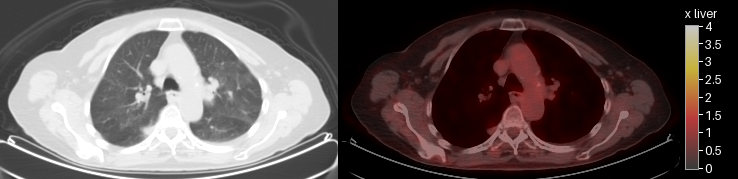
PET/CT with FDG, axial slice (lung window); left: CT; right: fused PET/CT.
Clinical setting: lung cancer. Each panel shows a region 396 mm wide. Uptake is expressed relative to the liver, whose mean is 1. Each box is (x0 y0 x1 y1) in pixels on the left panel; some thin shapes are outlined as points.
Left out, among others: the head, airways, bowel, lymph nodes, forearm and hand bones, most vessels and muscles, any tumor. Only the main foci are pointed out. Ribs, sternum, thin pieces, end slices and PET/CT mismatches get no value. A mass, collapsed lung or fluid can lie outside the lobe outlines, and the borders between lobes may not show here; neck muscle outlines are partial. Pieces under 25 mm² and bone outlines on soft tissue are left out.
The slice passes through the chest.
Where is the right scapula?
Outline 55,102 64,107 69,125 101,148 101,160 95,153 87,157 77,154 76,138 66,127 63,116 52,108.
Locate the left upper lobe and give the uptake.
At (182 30 261 124); mean uptake 0.3 times the liver's.
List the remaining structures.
Aorta: (167 44 195 83) and (179 89 201 119); mean uptake 0.8 times the liver's
Right ribs: (102 47 116 72) and (85 103 88 116) and (87 125 94 134) and outline 157,126 159,128 158,132 148,145 133,152 124,151 125,149 142,143 152,134 and (99 140 108 148)
Left deep back muscles: (177 145 196 156)
Left lower lobe: (189 110 251 143); mean uptake 0.3 times the liver's
Vertebrae (parts of two levels): (159 106 183 127) and (158 131 167 138) and (173 131 183 140) and (159 137 184 153) and (184 141 193 148) and (149 142 158 149)
Left scapula: outline 280,111 284,111 285,115 278,120 272,132 262,142 253,146 248,151 246,157 237,158 236,155 260,142 270,132
Left ribs: (221 39 238 55) and (259 79 266 91) and (262 101 267 113) and (248 124 258 136) and outline 185,127 197,140 203,143 216,147 228,147 230,149 216,152 201,148 195,145 186,135
Right lower lobe: outline 158,111 155,123 146,130 142,141 131,146 117,146 106,141 105,138 109,136 142,125
Right deep back muscles: (148 144 168 156)
Right upper lobe: (91 30 168 138); mean uptake 0.3 times the liver's
Sternum: (159 19 183 30)